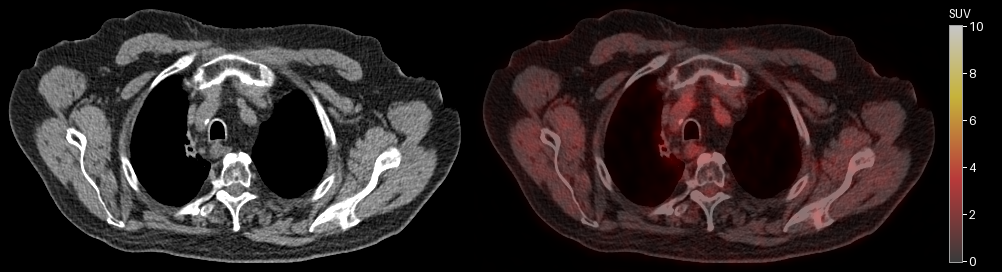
PET/CT with FDG, axial view; left: CT; right: fused PET/CT.
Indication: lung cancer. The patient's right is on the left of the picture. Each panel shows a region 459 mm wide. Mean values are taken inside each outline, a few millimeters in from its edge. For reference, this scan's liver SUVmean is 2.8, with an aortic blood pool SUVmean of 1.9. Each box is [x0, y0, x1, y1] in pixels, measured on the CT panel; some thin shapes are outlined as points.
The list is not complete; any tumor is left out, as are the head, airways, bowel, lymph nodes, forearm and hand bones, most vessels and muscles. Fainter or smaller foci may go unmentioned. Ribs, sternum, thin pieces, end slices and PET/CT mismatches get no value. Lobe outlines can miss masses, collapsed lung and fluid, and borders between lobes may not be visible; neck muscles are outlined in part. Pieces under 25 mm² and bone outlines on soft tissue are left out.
Chest.
Outlined structures:
- Left upper lobe: [252, 93, 325, 197]; SUVmean 0.4, well below the liver
- Right upper lobe: [131, 77, 210, 204]; SUVmean 0.4, well below the liver
- Left deep back muscles: [242, 202, 271, 227]; SUVmean 0.6
- Right deep back muscles: [195, 204, 228, 229]; SUVmean 1.0
- Left scapula: outline 390,148 398,151 400,161 397,166 385,169 374,188 357,203 354,214 358,221 342,227 331,220 311,230 311,225 324,211 367,185 376,159; SUVmean 1.3
- Right scapula: outline 70,128 85,137 82,158 84,170 96,186 112,219 121,221 121,226 108,222 107,212 97,191 82,171 80,151 67,140 67,131; SUVmean 0.9
- Sternum: [200, 54, 263, 86]
- Vertebrae (parts of two levels): [219, 154, 250, 186] and outline 217,193 228,194 231,198 238,198 243,193 256,196 249,198 239,207 238,229 234,229 231,210 227,204 217,198 and [202, 204, 211, 213]; SUVmean 0.9
- Right ribs: [149, 65, 178, 89] and [122, 157, 137, 190] and [179, 182, 215, 213]
- Left ribs: [316, 99, 335, 144] and [312, 176, 333, 200]